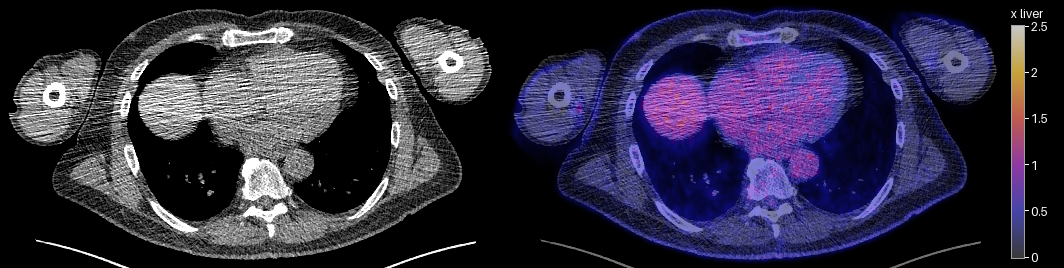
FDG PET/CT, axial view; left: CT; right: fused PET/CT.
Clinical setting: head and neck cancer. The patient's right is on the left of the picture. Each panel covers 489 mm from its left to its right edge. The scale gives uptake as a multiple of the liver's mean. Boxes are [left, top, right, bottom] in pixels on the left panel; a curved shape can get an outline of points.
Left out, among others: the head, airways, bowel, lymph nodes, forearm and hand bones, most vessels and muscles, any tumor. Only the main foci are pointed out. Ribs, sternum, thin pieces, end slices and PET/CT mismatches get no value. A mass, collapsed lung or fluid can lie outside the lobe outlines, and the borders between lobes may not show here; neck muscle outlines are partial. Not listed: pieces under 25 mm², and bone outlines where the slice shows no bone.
Lower chest and upper abdomen.
| Structure | Location | Uptake |
|---|---|---|
| liver | [141, 80, 197, 136] | here 1.0 times the whole liver's mean |
| lower lobe of the left lung | [293, 106, 389, 213] | about 0.2 x liver |
| lower lobe of the right lung | [127, 100, 240, 220] | about 0.3 x liver |
| middle lobe of the right lung | [133, 46, 212, 101] | about 0.1 x liver |
| upper lobe of the left lung | outline 325,42 340,43 366,60 386,95 386,107 373,105 347,113 356,102 356,82 341,55 | about 0.2 x liver |
| heart muscle | outline 312,55 328,56 339,65 344,76 344,89 332,123 319,134 305,137 300,132 321,121 333,100 336,73 332,67 325,63 311,64 285,94 269,101 267,106 265,98 286,71 | about 0.6 x liver |
| left atrium | [245, 113, 299, 147] | about 0.8 x liver |
| right atrium | [203, 67, 259, 140] | about 0.9 x liver |
| left ventricle | [268, 64, 335, 131] | about 0.8 x liver |
| right ventricle | [241, 48, 310, 98] | about 0.8 x liver |
| aorta | [284, 149, 312, 180] | about 0.8 x liver |
| left paraspinal muscles | [276, 215, 321, 238] | about 0.3 x liver |
| right paraspinal muscles | [215, 219, 265, 241] | about 0.3 x liver |
| left humerus | [438, 51, 462, 73] | about 0.2 x liver |
| right humerus | [43, 83, 65, 107] | about 0.2 x liver |
| sternum | [231, 28, 276, 45] | - |
| vertebrae (parts of two levels) | [244, 161, 282, 200] and [245, 207, 286, 221] and [268, 226, 273, 235] | about 0.6 x liver |
| right ribs | [132, 60, 147, 79] and [121, 93, 130, 114] and [125, 145, 138, 173] and outline 151,201 154,201 185,225 196,229 182,230 172,226 155,211 | - |
| left ribs | [365, 53, 381, 69] and [386, 79, 396, 99] and [391, 122, 399, 146] and [349, 177, 387, 218] | - |